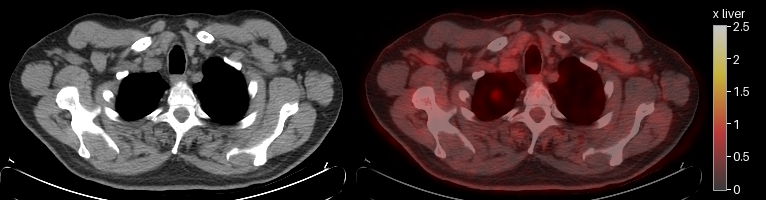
PET/CT with FDG, axial slice; left: CT; right: fused PET/CT.
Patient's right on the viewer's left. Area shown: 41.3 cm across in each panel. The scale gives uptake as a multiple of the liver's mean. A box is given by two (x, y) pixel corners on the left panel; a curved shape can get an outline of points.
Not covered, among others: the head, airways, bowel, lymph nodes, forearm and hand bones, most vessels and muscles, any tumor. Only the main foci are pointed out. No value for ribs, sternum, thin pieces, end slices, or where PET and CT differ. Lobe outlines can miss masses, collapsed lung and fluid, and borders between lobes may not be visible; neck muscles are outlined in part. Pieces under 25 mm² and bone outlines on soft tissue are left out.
Lower neck and top of the chest.
Anatomy and uptake:
- Left lower lobe: (208, 113)-(239, 123)
- Left upper lobe: (194, 59)-(247, 117); mean uptake 0.2 times the liver's
- Right upper lobe: (117, 73)-(167, 119); mean uptake 0.3 times the liver's
- Left thyroid lobe: (184, 35)-(194, 54)
- Right thyroid lobe: (161, 32)-(174, 51)
- Left deep back muscles: (184, 127)-(211, 150); mean uptake 0.4 times the liver's
- Right deep back muscles: (145, 124)-(174, 150); mean uptake 0.4 times the liver's
- Left clavicle: (198, 32)-(213, 42)
- Right clavicle: (132, 38)-(150, 50)
- Left scapula: outline (286, 102) (296, 102) (297, 110) (285, 119) (281, 132) (268, 145) (263, 163) (255, 164) (254, 155) (250, 152) (249, 156) (244, 151) (228, 155) (236, 146) (258, 146) (267, 138) (273, 132) (280, 109); mean uptake 0.3 times the liver's
- Right scapula: outline (66, 87) (76, 88) (80, 102) (87, 108) (92, 109) (100, 104) (101, 109) (93, 117) (92, 123) (106, 134) (116, 149) (109, 143) (100, 141) (97, 133) (85, 131) (82, 136) (88, 156) (79, 153) (80, 141) (71, 126) (72, 114) (57, 103) (59, 92); mean uptake 0.4 times the liver's
- Vertebrae (parts of two levels): (168, 83)-(195, 104) and outline (172, 106) (176, 107) (172, 115) (177, 122) (182, 124) (189, 118) (190, 113) (186, 107) (191, 106) (194, 116) (204, 123) (203, 126) (195, 124) (188, 128) (180, 137) (174, 153) (172, 150) (177, 139) (176, 131) (165, 120) (154, 121); mean uptake 0.6 times the liver's
- Right ribs: (117, 71)-(126, 79) and (104, 91)-(112, 101) and (147, 107)-(162, 118) and (107, 109)-(118, 120)
- Left ribs: (225, 58)-(240, 69) and (248, 82)-(256, 96) and (196, 105)-(208, 117) and (240, 113)-(255, 127)